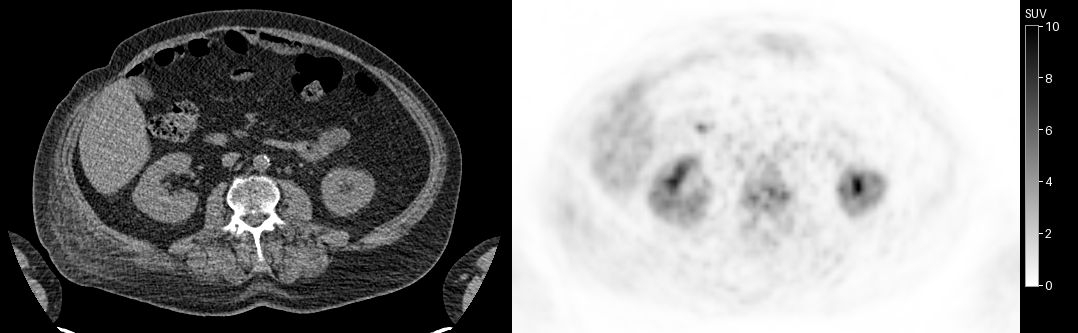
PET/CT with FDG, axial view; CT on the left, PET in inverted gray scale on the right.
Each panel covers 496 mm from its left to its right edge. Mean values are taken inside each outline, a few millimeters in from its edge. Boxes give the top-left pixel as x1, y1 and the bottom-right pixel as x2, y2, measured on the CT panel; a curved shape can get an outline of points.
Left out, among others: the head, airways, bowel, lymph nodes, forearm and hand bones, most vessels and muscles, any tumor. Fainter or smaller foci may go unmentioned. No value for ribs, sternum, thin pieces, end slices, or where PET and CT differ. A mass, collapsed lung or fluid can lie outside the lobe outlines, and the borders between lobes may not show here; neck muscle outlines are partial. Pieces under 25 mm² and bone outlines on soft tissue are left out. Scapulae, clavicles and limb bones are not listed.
The slice passes through the abdomen.
Gallbladder: x1=131 y1=77 x2=153 y2=100. Left kidney, x1=322 y1=168 x2=373 y2=215, mean SUV 4.2. Right kidney x1=133 y1=151 x2=198 y2=221: mean SUV 4.1. Liver x1=79 y1=79 x2=150 y2=193: mean SUV 2.2. Pancreas: x1=234 y1=130 x2=246 y2=137. Aorta x1=253 y1=154 x2=269 y2=170: mean SUV 2.2. The IVC is at x1=222 y1=151 x2=239 y2=166. The left paraspinal muscles are at x1=265 y1=230 x2=326 y2=281, mean SUV 0.9. Right paraspinal muscles, x1=190 y1=239 x2=255 y2=281, mean SUV 0.8. Left psoas muscle, x1=280 y1=182 x2=310 y2=218, mean SUV 0.8. The right psoas muscle is at x1=205 y1=187 x2=222 y2=227, mean SUV 0.8. Vertebra, x1=225 y1=177 x2=282 y2=257, mean SUV 3.7.
On PET there is increased uptake at x1=327 y1=172 x2=367 y2=206, in or next to the left kidney (peak above the display maximum of SUV 10). On PET there is increased uptake at x1=141 y1=159 x2=182 y2=209 and x1=174 y1=195 x2=189 y2=213, in or next to the right kidney (highest among them: SUV up to 8.8 here).
There is increased uptake outside the named organs at x1=186 y1=125 x2=191 y2=130 (SUV up to 5.4 here).